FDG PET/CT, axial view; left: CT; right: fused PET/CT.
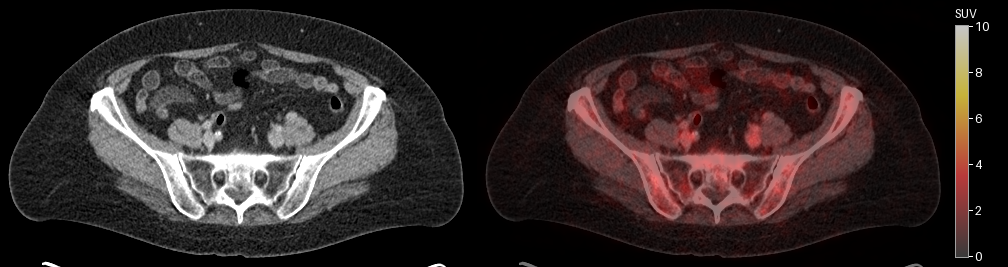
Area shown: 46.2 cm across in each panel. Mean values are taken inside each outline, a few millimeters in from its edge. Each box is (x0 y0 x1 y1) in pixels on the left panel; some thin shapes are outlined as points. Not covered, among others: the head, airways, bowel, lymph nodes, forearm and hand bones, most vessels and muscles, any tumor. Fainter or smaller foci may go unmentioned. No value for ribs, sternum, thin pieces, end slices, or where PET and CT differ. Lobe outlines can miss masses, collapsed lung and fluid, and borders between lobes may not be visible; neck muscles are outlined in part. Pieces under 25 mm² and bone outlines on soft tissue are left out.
Pelvic level.
Anatomy and uptake:
Left iliac artery: (286 111 297 120)
Right iliac artery: (203 121 211 129)
Left iliac vein: (269 131 285 146)
Right iliac vein: (203 131 214 146)
Left deep back muscles: (246 208 272 226); SUVmean about 1.0
Right deep back muscles: (206 207 234 224); SUVmean about 1.0
Left gluteus maximus: outline 355,182 366,185 365,192 359,197 327,207 314,217 301,217 315,199; SUVmean about 0.8
Right gluteus maximus: outline 116,177 160,194 168,202 174,217 166,217 145,201 124,192 116,186; SUVmean about 0.7
Left gluteus medius: (315 110 394 190); SUVmean about 1.0
Right gluteus medius: (87 114 165 189); SUVmean about 1.0
Left iliopsoas: outline 358,99 362,107 356,126 333,146 319,152 307,152 302,146 286,140 283,125 292,117 302,117 311,125 309,143 314,144 343,123; SUVmean about 1.2
Right iliopsoas: outline 123,108 136,124 161,139 169,138 170,125 177,119 197,124 202,131 199,143 180,144 174,152 158,149 133,130; SUVmean about 1.2
Left hip bone: outline 366,85 373,85 385,94 376,116 365,130 326,159 306,203 289,217 280,218 278,210 297,178 303,157 331,150 357,126; SUVmean about 2.4
Right hip bone: outline 104,87 112,88 126,124 147,145 163,153 176,154 183,180 194,201 202,207 199,218 189,217 175,206 158,162 109,123 99,110 92,110 93,94; SUVmean about 2.3
Sacrum: (180 154 300 221); SUVmean about 1.8